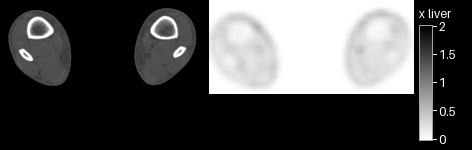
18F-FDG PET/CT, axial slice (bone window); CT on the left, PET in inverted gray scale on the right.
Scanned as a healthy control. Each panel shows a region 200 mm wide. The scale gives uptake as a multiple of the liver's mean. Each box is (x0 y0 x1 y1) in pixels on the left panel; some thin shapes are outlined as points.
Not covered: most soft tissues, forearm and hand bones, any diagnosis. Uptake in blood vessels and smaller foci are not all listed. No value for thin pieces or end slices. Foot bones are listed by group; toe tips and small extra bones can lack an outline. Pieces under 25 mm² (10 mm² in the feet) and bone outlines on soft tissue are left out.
The slice passes through the lower legs.
| Structure | Location | Uptake |
|---|---|---|
| left fibula | (173 45 185 57) | - |
| right fibula | (19 48 32 61) | - |
| left tibia | (150 15 178 40) | mean uptake 0.1 times the liver's |
| right tibia | (26 16 53 39) | mean uptake 0.2 times the liver's |